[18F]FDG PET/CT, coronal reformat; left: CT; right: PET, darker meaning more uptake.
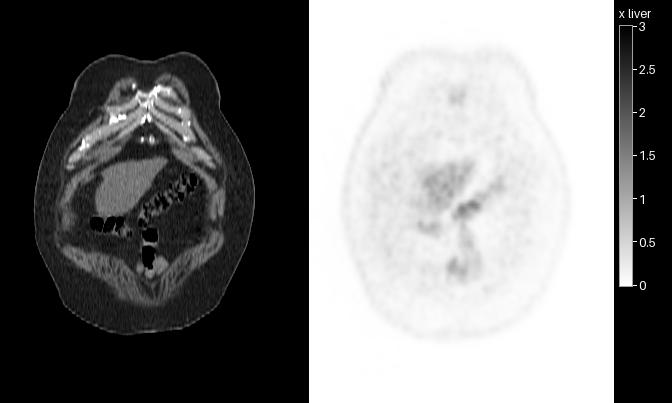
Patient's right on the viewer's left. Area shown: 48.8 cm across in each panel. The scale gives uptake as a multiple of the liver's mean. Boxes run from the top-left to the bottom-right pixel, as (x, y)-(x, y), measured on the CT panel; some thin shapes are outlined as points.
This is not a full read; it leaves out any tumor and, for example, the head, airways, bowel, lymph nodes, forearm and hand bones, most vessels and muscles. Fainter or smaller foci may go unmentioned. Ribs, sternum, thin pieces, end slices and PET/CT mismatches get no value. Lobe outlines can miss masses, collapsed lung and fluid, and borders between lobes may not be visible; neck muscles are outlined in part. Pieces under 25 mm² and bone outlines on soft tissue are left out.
The plane lies in the front part of the trunk.
| Structure | Location | Uptake |
|---|---|---|
| liver | (95, 159)-(165, 215) and (84, 175)-(93, 183) | here 0.7 times the whole liver's mean |
| sternum | (136, 87)-(156, 121) | - |